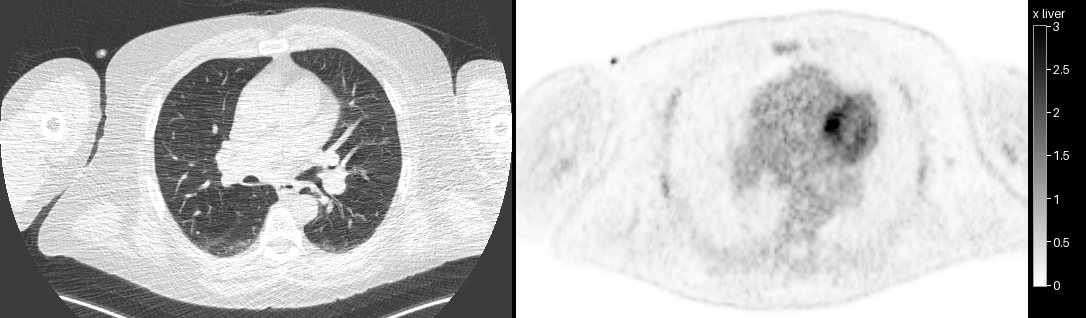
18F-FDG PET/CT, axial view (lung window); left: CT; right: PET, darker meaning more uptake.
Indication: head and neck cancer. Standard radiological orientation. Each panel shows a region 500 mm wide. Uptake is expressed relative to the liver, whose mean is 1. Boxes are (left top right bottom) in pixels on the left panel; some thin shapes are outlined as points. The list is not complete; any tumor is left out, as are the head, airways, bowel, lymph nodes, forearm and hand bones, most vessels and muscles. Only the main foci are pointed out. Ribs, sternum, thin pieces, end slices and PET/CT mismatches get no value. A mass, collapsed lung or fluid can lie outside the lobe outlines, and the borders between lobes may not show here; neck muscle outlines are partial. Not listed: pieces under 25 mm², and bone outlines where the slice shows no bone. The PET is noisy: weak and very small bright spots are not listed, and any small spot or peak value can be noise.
The slice passes through the chest.
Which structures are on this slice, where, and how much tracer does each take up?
[{"structure": "lower lobe of the left lung", "location": "(299 188 387 253)", "uptake": "about 0.2 x liver"}, {"structure": "lower lobe of the right lung", "location": "(206 185 277 256)", "uptake": "about 0.3 x liver"}, {"structure": "upper lobe of the left lung", "location": "(288 50 400 204)", "uptake": "about 0.5 x liver"}, {"structure": "upper lobe of the right lung", "location": "(153 59 271 250)", "uptake": "about 0.2 x liver"}, {"structure": "aorta", "location": "(238 96 274 126) and (290 196 315 221)", "uptake": "about 0.9 x liver"}, {"structure": "pulmonary trunk", "location": "(283 78 318 125)", "uptake": "about 1.1 x liver"}, {"structure": "pulmonary artery", "location": "(229 141 275 177) and (329 175 342 191)", "uptake": "about 1.0 x liver"}, {"structure": "left paraspinal muscles", "location": "(289 258 324 277)", "uptake": "about 0.4 x liver"}, {"structure": "right paraspinal muscles", "location": "(240 258 276 279)", "uptake": "about 0.4 x liver"}, {"structure": "left humerus", "location": "(488 114 511 142)", "uptake": "about 0.3 x liver"}, {"structure": "right humerus", "location": "(40 111 64 139)", "uptake": "about 0.2 x liver"}, {"structure": "sternum", "location": "(259 39 287 54)"}, {"structure": "vertebrae (parts of two levels)", "location": "(265 208 297 240) and (265 251 299 262) and (280 268 285 274)", "uptake": "about 0.7 x liver"}, {"structure": "right ribs", "location": "(146 100 159 139) and (147 177 164 220) and (227 235 266 262)"}, {"structure": "left ribs", "location": "(385 83 400 112) and (399 160 411 200) and (296 235 303 250)"}]